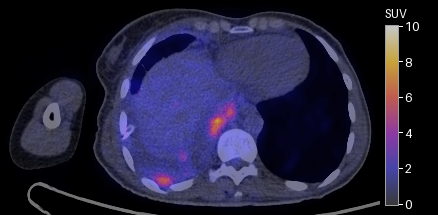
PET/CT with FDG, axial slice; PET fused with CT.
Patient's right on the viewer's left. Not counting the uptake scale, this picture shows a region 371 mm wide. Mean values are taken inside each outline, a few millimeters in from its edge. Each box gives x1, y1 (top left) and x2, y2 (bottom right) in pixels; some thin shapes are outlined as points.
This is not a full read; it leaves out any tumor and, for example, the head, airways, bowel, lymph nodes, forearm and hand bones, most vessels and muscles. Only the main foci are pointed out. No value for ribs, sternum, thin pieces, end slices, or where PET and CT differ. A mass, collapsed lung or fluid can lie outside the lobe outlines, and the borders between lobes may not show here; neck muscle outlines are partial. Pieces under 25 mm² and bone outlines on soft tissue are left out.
Lower chest and upper abdomen.
[{"structure": "liver", "location": "x1=139 y1=53 x2=213 y2=141", "uptake": "mean SUV 1.7"}, {"structure": "lower lobe of the left lung", "location": "x1=257 y1=73 x2=349 y2=181", "uptake": "mean SUV 0.5"}, {"structure": "middle lobe of the right lung", "location": "outline 174,35 193,38 179,51 159,58 139,79 138,90 131,91 134,72 149,48"}, {"structure": "upper lobe of the left lung", "location": "x1=300 y1=32 x2=339 y2=77"}, {"structure": "heart muscle", "location": "outline 285,39 298,39 305,45 310,56 309,69 290,91 266,97 254,84 268,56"}, {"structure": "left ventricle", "location": "x1=274 y1=45 x2=304 y2=83", "uptake": "mean SUV 0.9"}, {"structure": "right ventricle", "location": "x1=219 y1=36 x2=284 y2=83", "uptake": "mean SUV 0.8"}, {"structure": "aorta", "location": "x1=243 y1=112 x2=262 y2=134", "uptake": "mean SUV 1.3"}, {"structure": "IVC", "location": "x1=211 y1=92 x2=232 y2=101"}, {"structure": "left paraspinal muscles", "location": "x1=242 y1=178 x2=284 y2=195", "uptake": "mean SUV 0.5"}, {"structure": "right paraspinal muscles", "location": "x1=194 y1=178 x2=233 y2=195", "uptake": "mean SUV 0.7"}, {"structure": "right humerus", "location": "x1=43 y1=102 x2=60 y2=128", "uptake": "mean SUV 0.3"}, {"structure": "sternum", "location": "x1=231 y1=26 x2=251 y2=32"}, {"structure": "vertebra", "location": "x1=218 y1=130 x2=256 y2=162 and x1=209 y1=166 x2=257 y2=183", "uptake": "mean SUV 1.7"}, {"structure": "right ribs", "location": "x1=133 y1=39 x2=152 y2=64 and x1=120 y1=81 x2=127 y2=98 and x1=120 y1=113 x2=127 y2=135 and x1=123 y1=148 x2=133 y2=171 and x1=143 y1=179 x2=164 y2=192 and x1=169 y1=179 x2=193 y2=192"}, {"structure": "left ribs", "location": "x1=317 y1=38 x2=338 y2=61 and x1=343 y1=75 x2=350 y2=89 and x1=348 y1=104 x2=353 y2=121 and x1=347 y1=133 x2=353 y2=152 and x1=319 y1=170 x2=338 y2=186 and x1=285 y1=181 x2=306 y2=190"}]
There is a focus of increased uptake in the lower chest or upper abdomen, right of the midline (SUV up to 7.7 here), at x1=210 y1=106 x2=234 y2=135. A focus of increased uptake lies in the lower chest or upper abdomen, right of the midline, next to a right rib, at x1=156 y1=175 x2=170 y2=184; SUV up to 5.9 here.